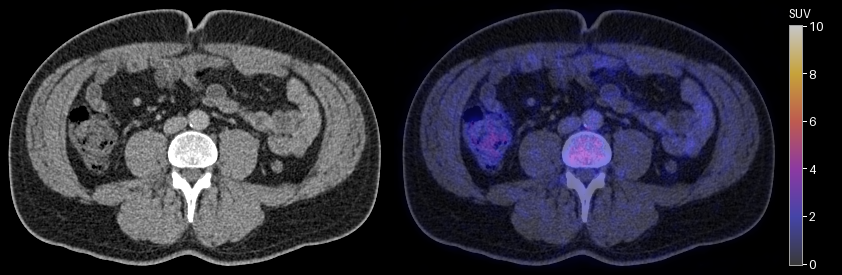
[18F]FDG PET/CT, axial slice; CT on the left, PET fused with CT on the right.
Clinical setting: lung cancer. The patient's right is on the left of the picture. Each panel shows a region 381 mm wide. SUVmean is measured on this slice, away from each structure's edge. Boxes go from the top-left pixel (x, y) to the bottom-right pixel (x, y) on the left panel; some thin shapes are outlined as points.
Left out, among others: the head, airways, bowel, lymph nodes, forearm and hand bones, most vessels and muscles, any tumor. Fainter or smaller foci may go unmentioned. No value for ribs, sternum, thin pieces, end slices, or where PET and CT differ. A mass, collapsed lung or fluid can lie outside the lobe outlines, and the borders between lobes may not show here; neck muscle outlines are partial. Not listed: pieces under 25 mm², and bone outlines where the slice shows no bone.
Abdomen.
On this slice:
Aorta: (189, 110) to (208, 129)
IVC: (163, 116) to (187, 133); mean SUV 1.5
Left paraspinal muscles: (198, 187) to (261, 243); mean SUV 0.7
Right paraspinal muscles: (120, 187) to (184, 241); mean SUV 0.7
Left psoas muscle: (220, 130) to (256, 176); mean SUV 0.9
Right psoas muscle: (126, 131) to (167, 173); mean SUV 0.9
Vertebra: (168, 131) to (216, 167) and outline (174, 174) (185, 180) (191, 190) (198, 180) (208, 174) (210, 184) (197, 191) (191, 221) (188, 218) (185, 193) (181, 187) (174, 186); mean SUV 2.7